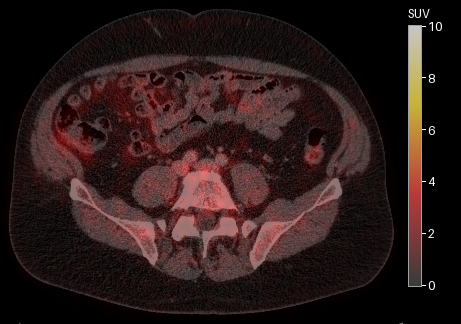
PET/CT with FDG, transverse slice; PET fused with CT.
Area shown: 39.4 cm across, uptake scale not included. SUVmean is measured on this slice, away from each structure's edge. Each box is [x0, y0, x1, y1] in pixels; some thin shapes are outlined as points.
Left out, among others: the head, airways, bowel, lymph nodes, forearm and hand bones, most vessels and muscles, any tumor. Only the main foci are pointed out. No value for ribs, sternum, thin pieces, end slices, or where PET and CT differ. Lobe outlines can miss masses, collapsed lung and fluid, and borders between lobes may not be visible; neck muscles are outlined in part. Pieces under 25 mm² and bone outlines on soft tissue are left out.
Pelvis.
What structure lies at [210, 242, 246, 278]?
Left deep back muscles, SUVmean 0.8.
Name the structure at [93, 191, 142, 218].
Right iliacus, SUVmean 0.9.
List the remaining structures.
Left common iliac vein: [195, 159, 220, 173]
Left ilium: outline 333,177 339,180 342,193 304,213 275,239 265,259 253,269 250,251 264,222 286,222 302,213 316,201; SUVmean 1.7
Vertebra: [173, 173, 234, 209] and [178, 222, 195, 239] and [203, 223, 234, 246]; SUVmean 2.1
Right common iliac artery: [183, 151, 195, 162]
Left gluteus medius: [270, 200, 339, 259]; SUVmean 0.8
Left psoas: [232, 163, 266, 202]; SUVmean 1.2
Right gluteus medius: [70, 202, 137, 252]; SUVmean 0.9
Right ilium: outline 73,177 77,177 89,195 113,216 151,223 157,248 154,266 128,230 86,202 70,196; SUVmean 1.7
Sacrum: [241, 220, 255, 236] and [156, 219, 166, 232] and [230, 222, 235, 230]
Right deep back muscles: [163, 239, 198, 276]; SUVmean 0.8
Right common iliac vein: [172, 160, 188, 176]
Left common iliac artery: [215, 154, 228, 166]
Left iliacus: outline 323,179 326,179 325,187 308,206 282,218 263,215 276,200 299,196; SUVmean 0.8
Right psoas: [135, 167, 175, 204]; SUVmean 1.2